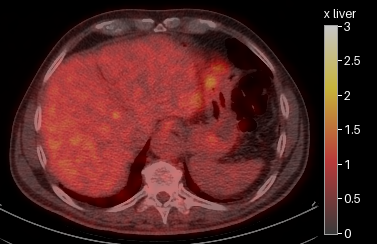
18F-FDG PET/CT, transverse slice; fused image.
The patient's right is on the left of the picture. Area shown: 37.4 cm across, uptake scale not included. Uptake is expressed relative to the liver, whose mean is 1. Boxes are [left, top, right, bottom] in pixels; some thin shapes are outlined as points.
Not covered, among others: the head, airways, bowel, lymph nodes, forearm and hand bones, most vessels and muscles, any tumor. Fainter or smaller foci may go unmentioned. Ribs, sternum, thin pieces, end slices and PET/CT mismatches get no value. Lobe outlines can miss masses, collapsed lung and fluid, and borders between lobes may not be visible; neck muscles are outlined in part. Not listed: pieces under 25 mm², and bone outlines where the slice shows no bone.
Level of the lung bases and upper abdomen.
The liver is at [42, 37, 193, 196], here 1.0 times the whole liver's mean. The left lower lobe is at [185, 169, 215, 200]. Right lower lobe: outline 147,144 138,178 140,186 129,198 109,207 101,207 76,199 66,192 68,190 91,199 118,195 128,185 134,161. Left upper lobe: [226, 38, 269, 71]. The spleen is at [189, 155, 262, 194], mean uptake 0.7 times the liver's. Stomach [183, 77, 237, 160]: mean uptake 0.7 times the liver's. Aorta, [151, 132, 183, 157], mean uptake 0.8 times the liver's. Inferior vena cava: [130, 133, 145, 146]. Left deep back muscles [169, 208, 212, 224]: mean uptake 0.4 times the liver's. The right deep back muscles are at [118, 209, 160, 224], mean uptake 0.5 times the liver's. Sternum: [155, 25, 164, 31]. Vertebrae (parts of two levels): [138, 162, 188, 213] and [157, 207, 169, 222]. Right ribs: [44, 52, 64, 82] and [35, 107, 40, 131] and [37, 146, 45, 167] and [52, 186, 83, 210] and outline 145,186 147,192 144,196 127,207 111,210 111,208 132,198. The left ribs are at [252, 47, 273, 71] and [280, 95, 287, 118] and [277, 135, 285, 155] and [250, 175, 275, 201] and outline 180,184 190,194 220,205 225,209 191,204 179,193.